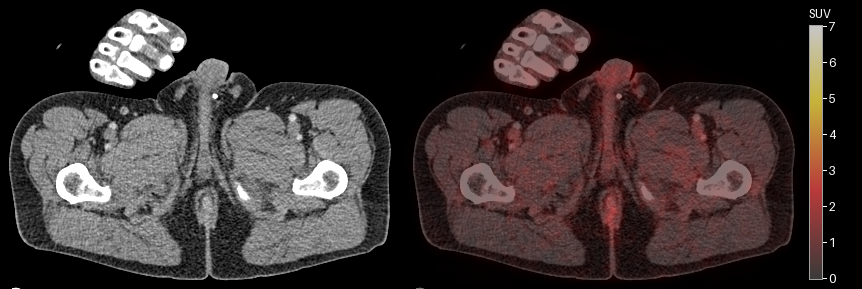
FDG PET/CT, axial slice; left: CT; right: fused PET/CT.
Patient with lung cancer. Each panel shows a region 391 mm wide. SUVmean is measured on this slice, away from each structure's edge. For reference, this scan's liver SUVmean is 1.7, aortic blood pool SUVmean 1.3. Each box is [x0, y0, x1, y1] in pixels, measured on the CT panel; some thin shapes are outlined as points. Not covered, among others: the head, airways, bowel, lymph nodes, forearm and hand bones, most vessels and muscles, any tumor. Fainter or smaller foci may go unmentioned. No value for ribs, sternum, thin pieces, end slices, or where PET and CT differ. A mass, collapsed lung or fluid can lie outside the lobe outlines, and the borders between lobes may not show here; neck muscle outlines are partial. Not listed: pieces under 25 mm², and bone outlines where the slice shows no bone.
Pelvic level.
The left gluteus maximus is at [246, 204, 362, 262], mean SUV 0.5. Right gluteus maximus [49, 210, 177, 262]: mean SUV 0.4. Left ischium at [235, 183, 248, 200]. Left femur [293, 160, 347, 198]: mean SUV 0.6. Right femur, [56, 163, 110, 203], mean SUV 0.5.